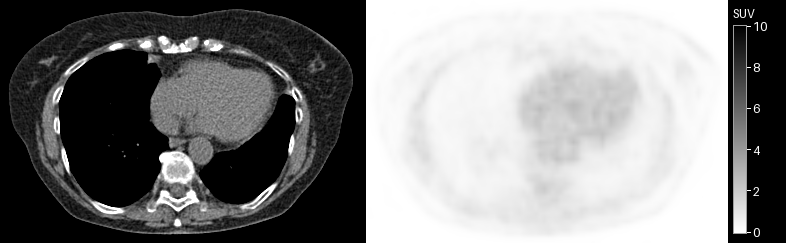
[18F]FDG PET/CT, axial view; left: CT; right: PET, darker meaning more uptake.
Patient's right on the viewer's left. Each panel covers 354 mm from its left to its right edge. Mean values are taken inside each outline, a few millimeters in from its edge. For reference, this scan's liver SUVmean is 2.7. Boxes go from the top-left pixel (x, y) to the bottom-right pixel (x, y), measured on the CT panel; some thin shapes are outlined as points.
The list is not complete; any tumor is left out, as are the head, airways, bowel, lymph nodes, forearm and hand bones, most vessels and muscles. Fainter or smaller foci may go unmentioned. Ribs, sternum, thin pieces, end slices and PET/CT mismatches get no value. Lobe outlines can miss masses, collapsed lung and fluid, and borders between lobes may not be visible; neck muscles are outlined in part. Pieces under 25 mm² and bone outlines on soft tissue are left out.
The slice passes through the chest.
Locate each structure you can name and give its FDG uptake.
[{"structure": "lower lobe of the left lung", "location": "(201, 104) to (294, 203)", "uptake": "mean SUV 0.5, well below the liver"}, {"structure": "lower lobe of the right lung", "location": "(59, 67) to (168, 206)", "uptake": "mean SUV 0.5, well below the liver"}, {"structure": "middle lobe of the right lung", "location": "(81, 51) to (160, 92)", "uptake": "mean SUV 0.3, well below the liver"}, {"structure": "upper lobe of the left lung", "location": "(278, 96) to (294, 112)"}, {"structure": "heart muscle", "location": "outline (244, 70) (260, 71) (271, 79) (275, 88) (274, 103) (265, 124) (254, 135) (246, 140) (226, 143) (216, 134) (231, 136) (246, 130) (266, 103) (266, 84) (255, 76) (244, 76) (204, 106) (200, 113) (196, 104) (227, 77)", "uptake": "mean SUV 1.8, below the liver"}, {"structure": "left atrium", "location": "(193, 116) to (214, 133)"}, {"structure": "right atrium", "location": "(150, 79) to (192, 130)", "uptake": "mean SUV 1.9, below the liver"}, {"structure": "left ventricle", "location": "(201, 77) to (266, 135)", "uptake": "mean SUV 2.1, below the liver"}, {"structure": "right ventricle", "location": "(173, 61) to (243, 106)", "uptake": "mean SUV 1.9, below the liver"}, {"structure": "aorta", "location": "(189, 137) to (212, 164)", "uptake": "mean SUV 1.8, below the liver"}, {"structure": "IVC", "location": "(153, 119) to (177, 133)"}, {"structure": "left paraspinal muscles", "location": "(184, 207) to (225, 223)", "uptake": "mean SUV 1.1"}, {"structure": "right paraspinal muscles", "location": "(135, 207) to (172, 224)", "uptake": "mean SUV 1.0"}, {"structure": "sternum", "location": "(164, 41) to (191, 52)"}, {"structure": "vertebrae (parts of three levels)", "location": "(163, 152) to (192, 170) and (161, 170) to (193, 183) and (147, 194) to (206, 212) and (175, 219) to (180, 226)"}, {"structure": "right ribs", "location": "(65, 59) to (84, 73) and (53, 87) to (61, 103) and (55, 117) to (58, 133) and (62, 148) to (69, 173) and (93, 202) to (123, 213)"}, {"structure": "left ribs", "location": "(270, 64) to (288, 80) and (292, 88) to (302, 101) and (295, 108) to (302, 123) and (289, 136) to (292, 153) and (241, 185) to (274, 207)"}]